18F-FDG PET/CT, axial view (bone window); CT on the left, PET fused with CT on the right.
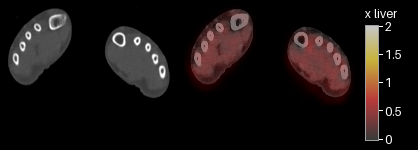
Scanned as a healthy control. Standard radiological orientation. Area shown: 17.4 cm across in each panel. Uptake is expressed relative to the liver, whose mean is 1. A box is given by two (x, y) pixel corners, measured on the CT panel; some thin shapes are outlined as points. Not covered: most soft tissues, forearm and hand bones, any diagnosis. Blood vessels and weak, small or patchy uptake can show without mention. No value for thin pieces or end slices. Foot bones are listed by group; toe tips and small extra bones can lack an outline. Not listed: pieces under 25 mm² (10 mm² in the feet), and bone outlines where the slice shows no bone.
The slice passes through the ankles or feet.
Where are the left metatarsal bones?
At (144, 42)-(165, 79) and (112, 32)-(126, 47) and (133, 36)-(140, 45).
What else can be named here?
Right metatarsal bones: (48, 13)-(65, 30) and (19, 31)-(31, 51) and (12, 53)-(19, 65) and (34, 23)-(41, 31); mean uptake 0.1 times the liver's